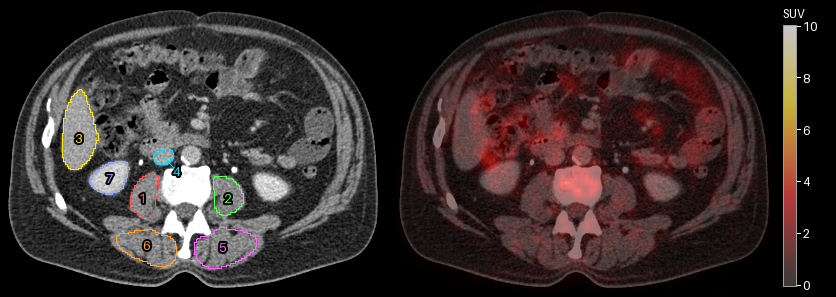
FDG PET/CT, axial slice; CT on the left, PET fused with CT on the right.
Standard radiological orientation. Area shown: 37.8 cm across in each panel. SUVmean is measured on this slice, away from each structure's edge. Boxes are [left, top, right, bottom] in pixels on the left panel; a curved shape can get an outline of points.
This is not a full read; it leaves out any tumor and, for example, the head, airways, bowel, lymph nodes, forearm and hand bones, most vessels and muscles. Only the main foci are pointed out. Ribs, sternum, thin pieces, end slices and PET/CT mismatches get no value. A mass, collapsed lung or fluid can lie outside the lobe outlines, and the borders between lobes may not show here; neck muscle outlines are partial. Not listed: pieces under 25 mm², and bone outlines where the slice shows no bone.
Abdominal level.
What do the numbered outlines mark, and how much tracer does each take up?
1: right psoas, SUVmean 0.9
2: left psoas, SUVmean 1.1
3: liver
4: inferior vena cava, SUVmean 2.0
5: left deep back muscles, SUVmean 0.8
6: right deep back muscles, SUVmean 0.9
7: right kidney
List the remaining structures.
Left kidney: [253, 173, 287, 200]
Aorta: [180, 145, 201, 163]; SUVmean 1.7
Vertebrae (parts of two levels): [162, 167, 210, 206] and [194, 209, 210, 234] and [162, 210, 174, 232] and [169, 220, 182, 234] and outline 194,220 199,224 200,232 194,232 188,238 187,248 190,253 188,257 180,257 177,254 178,250 185,243 185,235 188,231 189,223; SUVmean 2.4
Right ribs: [43, 116, 52, 146] and [56, 193, 64, 208]